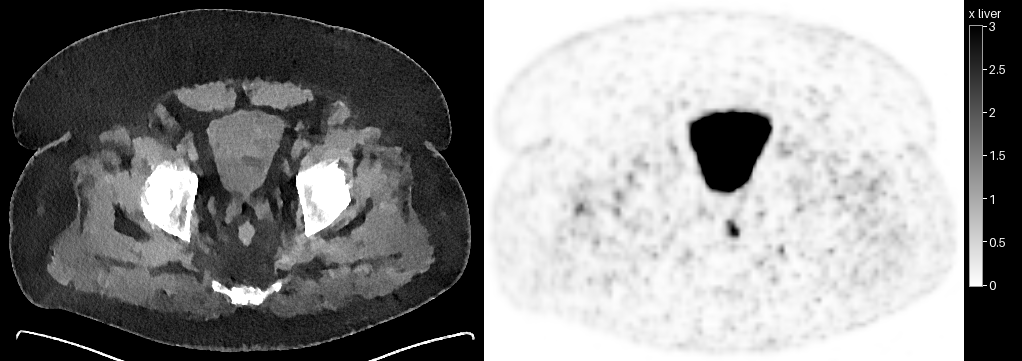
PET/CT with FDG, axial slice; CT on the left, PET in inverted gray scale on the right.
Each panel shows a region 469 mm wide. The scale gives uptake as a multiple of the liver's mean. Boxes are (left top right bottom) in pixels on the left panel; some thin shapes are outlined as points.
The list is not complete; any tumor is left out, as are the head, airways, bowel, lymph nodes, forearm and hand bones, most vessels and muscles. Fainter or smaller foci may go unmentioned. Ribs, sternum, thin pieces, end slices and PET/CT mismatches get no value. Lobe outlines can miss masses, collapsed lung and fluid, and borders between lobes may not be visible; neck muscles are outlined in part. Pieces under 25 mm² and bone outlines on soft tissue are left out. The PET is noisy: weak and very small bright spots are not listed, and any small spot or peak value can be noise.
Pelvic level.
On this slice:
Urinary bladder: (210 112 285 194); peak above 3 times the liver's mean, the top of the scale
Left external iliac or femoral artery: (303 140 310 147)
Right external iliac or femoral artery: (177 143 185 152)
Left external iliac or femoral vein: (291 142 302 156)
Right external iliac or femoral vein: (186 148 198 161)
Left gluteus maximus: outline 419,231 427,240 427,263 395,287 313,312 285,313 275,307 277,296 297,280 334,271 378,267 398,260; mean uptake 0.3 times the liver's
Right gluteus maximus: (52 240 214 318); mean uptake 0.2 times the liver's
Left gluteus medius: (332 171 418 261); mean uptake 0.4 times the liver's
Right gluteus medius: (77 182 136 256); mean uptake 0.5 times the liver's
Left gluteus minimus: (340 165 371 224); mean uptake 0.5 times the liver's
Right gluteus minimus: outline 122,191 130,197 134,209 153,225 153,230 148,232 142,229 123,213 117,202 118,194; mean uptake 0.6 times the liver's
Left iliopsoas: (305 130 361 164); mean uptake 0.3 times the liver's
Right iliopsoas: (134 139 182 167); mean uptake 0.3 times the liver's
Left ilium and acetabulum: (296 162 349 235); mean uptake 0.4 times the liver's
Right ilium and acetabulum: (144 169 197 240); mean uptake 0.3 times the liver's
Sacrum: (212 282 280 304); mean uptake 0.4 times the liver's
Right femur: (143 182 168 209)
There is increased uptake at (246 224 253 235) (peak above 3 times the liver's mean, the top of the scale).